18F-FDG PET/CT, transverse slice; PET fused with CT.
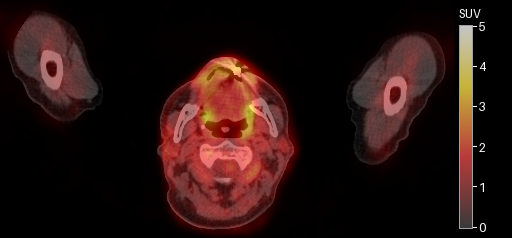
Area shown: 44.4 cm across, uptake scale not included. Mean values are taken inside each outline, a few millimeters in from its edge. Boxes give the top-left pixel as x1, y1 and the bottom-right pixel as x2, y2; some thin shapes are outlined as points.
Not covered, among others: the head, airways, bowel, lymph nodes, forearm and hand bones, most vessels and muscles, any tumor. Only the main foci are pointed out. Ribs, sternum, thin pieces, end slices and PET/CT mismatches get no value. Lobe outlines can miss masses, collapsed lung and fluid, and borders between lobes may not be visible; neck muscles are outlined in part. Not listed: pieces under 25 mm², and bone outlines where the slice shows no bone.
Level of the upper cervical spine.
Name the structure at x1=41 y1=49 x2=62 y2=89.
Right humerus, mean SUV 0.9.
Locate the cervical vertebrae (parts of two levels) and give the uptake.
At x1=200 y1=142 x2=252 y2=168 and x1=217 y1=179 x2=229 y2=182; mean SUV 1.8.
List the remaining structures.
Left humerus: x1=384 y1=75 x2=405 y2=115; mean SUV 1.1
A focus of increased uptake lies at the level of the upper neck, right of the midline, in front of the spine, at x1=202 y1=110 x2=213 y2=123; SUV up to 3.8 here. A focus of increased uptake lies at the level of the upper neck, left of the midline, in front of the spine, at x1=244 y1=104 x2=254 y2=134; SUV up to 3.6 here. There is a focus of increased uptake at the level of the upper neck, over 4 cm in front of the spine, near the midline (SUV up to 3.1 here), at x1=232 y1=65 x2=239 y2=71. Focal uptake at the level of the upper neck, over 4 cm in front of the spine, near the midline, at x1=213 y1=67 x2=224 y2=74: SUV up to 3.0 here. A focus of increased uptake lies at the level of the upper neck, over 4 cm in front of the spine, at x1=202 y1=75 x2=210 y2=82; SUV up to 3.0 here.